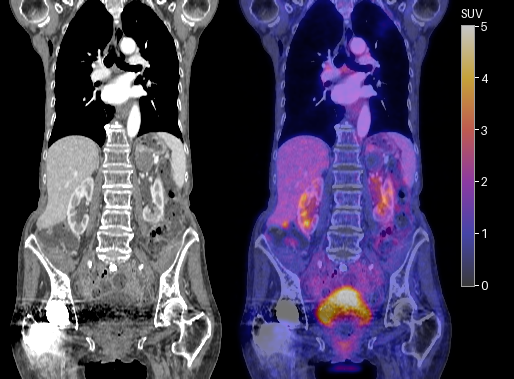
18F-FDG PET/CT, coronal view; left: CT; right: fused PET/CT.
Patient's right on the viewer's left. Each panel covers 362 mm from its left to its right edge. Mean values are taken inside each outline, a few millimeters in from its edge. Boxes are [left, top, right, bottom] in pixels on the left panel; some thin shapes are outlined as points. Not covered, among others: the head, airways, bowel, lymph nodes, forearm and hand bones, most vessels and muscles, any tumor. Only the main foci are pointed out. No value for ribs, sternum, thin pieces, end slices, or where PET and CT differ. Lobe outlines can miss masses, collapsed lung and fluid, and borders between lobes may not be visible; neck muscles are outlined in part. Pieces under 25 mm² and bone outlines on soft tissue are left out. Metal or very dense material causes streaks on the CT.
The plane lies in the middle of the trunk.
Left adrenal gland: [135, 150, 136, 157]. Right adrenal gland: [95, 158, 98, 170]. Urinary bladder: [108, 323, 115, 327]. The left kidney is at [142, 178, 163, 220], SUVmean 2.2, above the liver. The right kidney is at [66, 176, 92, 234], SUVmean 2.5, above the liver. Liver [36, 135, 97, 228]: SUVmean 1.8. The left lower lobe is at [137, 71, 181, 140], SUVmean 0.4, well below the liver. Right lower lobe [48, 84, 113, 145]: SUVmean 0.4, well below the liver. The right middle lobe is at [55, 75, 91, 93], SUVmean 0.3, well below the liver. The left upper lobe is at [122, 0, 177, 82] and [137, 79, 142, 83], SUVmean 0.4, well below the liver. Right upper lobe, [55, 0, 111, 76], SUVmean 0.4, well below the liver. The spleen is at [156, 133, 185, 187], SUVmean 1.6, similar to the liver. Stomach, [137, 133, 165, 166], SUVmean 1.5, below the liver. Left atrium [103, 79, 128, 102]: SUVmean 1.5, below the liver. Aorta, [127, 103, 139, 138] and [120, 38, 135, 53], SUVmean 1.6, similar to the liver. Left iliac vein outline 134,248 138,248 147,259 152,268 152,275 154,276 152,280 148,279 142,263 134,252: SUVmean 1.4, below the liver. The right iliac vein is at outline 89,251 93,251 93,254 89,257 84,269 78,275 78,266 83,257. Portal and splenic vein: [153, 156, 157, 162]. Pulmonary artery, [90, 69, 110, 80] and [130, 54, 148, 67], SUVmean 1.5, below the liver. Left gluteus maximus at [182, 370, 185, 378]. Left gluteus medius [188, 242, 206, 309]: SUVmean 0.7. Right gluteus medius [24, 251, 37, 303]: SUVmean 0.7. The left gluteus minimus is at [178, 263, 193, 309], SUVmean 0.9. The right gluteus minimus is at [38, 263, 50, 301], SUVmean 0.7. Left iliacus [155, 240, 180, 271]: SUVmean 1.2. Left psoas, outline 133,173 136,174 141,215 146,223 147,237 143,237 140,234 139,225 137,224, SUVmean 0.8. Right iliopsoas [43, 244, 75, 271]: SUVmean 1.1. Right psoas [87, 173, 100, 234]: SUVmean 1.0. Left ilium and acetabulum, outline 188,227 195,231 198,239 189,244 183,253 183,258 177,270 178,292 183,298 185,307 183,309 182,307 170,307 166,310 169,324 155,327 153,319 155,318 159,295 160,276 172,264 182,245 184,231, SUVmean 0.7. Left inferior pubic (ischiopubic) ramus and ischium at [137, 338, 145, 348]. The right hip bone is at outline 29,235 35,236 46,258 67,276 70,299 73,302 75,318 77,319 77,329 75,327 61,327 54,318 46,314 45,306 51,294 50,276 38,255 30,247 24,247 24,242, SUVmean 0.5. Right inferior pubic (ischiopubic) ramus and ischium: [86, 338, 93, 350]. Sacrum at [98, 253, 128, 262]. The left clavicle is at [157, 0, 165, 3]. Right clavicle at [62, 0, 72, 5]. The left femur is at [163, 298, 210, 367], SUVmean 0.4. The right femur is at [23, 302, 67, 357] and [23, 321, 25, 324], SUVmean 0.3. Left humerus [182, 0, 209, 22]: SUVmean 0.4. Right humerus [20, 0, 48, 23]: SUVmean 0.4. The left scapula is at [181, 15, 193, 25] and [169, 2, 174, 10]. Right scapula at [38, 15, 48, 27] and [54, 4, 61, 12]. Vertebrae (parts of 9 levels), [104, 0, 122, 10] and [111, 11, 119, 18] and [104, 122, 121, 128] and [106, 129, 128, 145] and [103, 148, 131, 166] and [103, 171, 132, 187] and [104, 189, 130, 207] and [100, 210, 130, 230] and [96, 231, 132, 252], SUVmean 1.0. The right ribs are at [78, 0, 82, 5] and [62, 24, 67, 33] and [56, 47, 58, 55] and [52, 64, 55, 70] and [51, 81, 54, 87] and [51, 98, 54, 106] and [51, 113, 55, 123] and [46, 131, 50, 140] and [43, 152, 45, 158] and [43, 176, 44, 181]. The left ribs are at [147, 0, 152, 7] and [164, 21, 169, 31] and [174, 39, 177, 48] and [177, 53, 181, 61] and [179, 68, 182, 76] and [178, 83, 181, 91] and [177, 99, 180, 110] and [178, 120, 181, 130] and [184, 144, 187, 153] and [184, 173, 187, 177].
On PET there is increased uptake at [76, 221, 77, 224], in or next to the right kidney (peak SUV 4.6 in this picture).
There is increased uptake at [89, 289, 136, 322] (peak above SUV 5, the top of the scale).